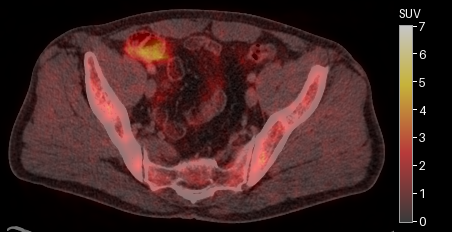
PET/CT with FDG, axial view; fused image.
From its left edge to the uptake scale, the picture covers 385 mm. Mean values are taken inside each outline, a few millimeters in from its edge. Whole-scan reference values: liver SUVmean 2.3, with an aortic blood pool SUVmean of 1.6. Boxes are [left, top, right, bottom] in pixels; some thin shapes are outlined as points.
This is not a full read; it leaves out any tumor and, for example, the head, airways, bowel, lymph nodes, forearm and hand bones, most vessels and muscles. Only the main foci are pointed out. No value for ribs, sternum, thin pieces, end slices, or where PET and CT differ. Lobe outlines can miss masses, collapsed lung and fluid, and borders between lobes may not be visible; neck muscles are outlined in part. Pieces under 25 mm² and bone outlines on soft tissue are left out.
Pelvic level.
Anatomy and uptake:
- Left external iliac artery: [248, 72, 256, 80]
- Right external iliac artery: [146, 64, 154, 73]
- Left external iliac vein: [245, 87, 257, 105]
- Right external iliac vein: [145, 78, 156, 97]
- Left deep back muscles: [212, 194, 231, 207]
- Right deep back muscles: [158, 191, 180, 202]
- Left gluteus maximus: [246, 154, 365, 207]; SUVmean 0.6
- Right gluteus maximus: outline 32,137 102,161 120,174 134,178 147,194 148,202 132,202 90,183 35,170 26,160 26,149; SUVmean 0.5
- Left gluteus medius: [281, 80, 362, 165]; SUVmean 0.8
- Right gluteus medius: [32, 64, 110, 153]; SUVmean 0.8
- Left gluteus minimus: outline 337,71 348,75 344,90 319,122 307,130 298,131 297,127 322,99 329,75; SUVmean 0.8
- Right gluteus minimus: outline 66,57 73,57 76,61 83,97 99,120 102,131 84,122 72,106 64,85 63,60; SUVmean 0.8
- Left iliopsoas: [255, 49, 325, 111]; SUVmean 0.8
- Right iliopsoas: [80, 38, 145, 102]; SUVmean 0.9
- Left ilium: outline 317,64 327,67 319,102 290,132 265,173 253,185 248,185 254,138 272,114 287,106 300,93 309,71; SUVmean 1.9
- Right ilium: outline 86,52 96,57 103,77 125,107 131,134 139,144 142,157 137,174 129,170 118,147 91,108 84,71; SUVmean 1.8
- Sacrum: [143, 141, 253, 202]; SUVmean 1.4
There is increased uptake outside the named organs at [151, 48, 161, 57] and [141, 49, 149, 54] (highest among them: peak SUV 4.5 in this picture).